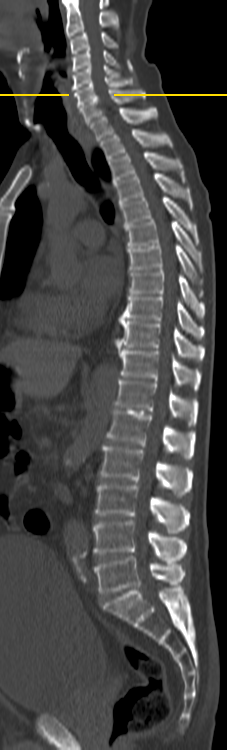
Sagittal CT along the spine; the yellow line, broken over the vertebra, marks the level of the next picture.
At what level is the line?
Level: C6.
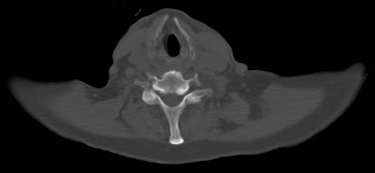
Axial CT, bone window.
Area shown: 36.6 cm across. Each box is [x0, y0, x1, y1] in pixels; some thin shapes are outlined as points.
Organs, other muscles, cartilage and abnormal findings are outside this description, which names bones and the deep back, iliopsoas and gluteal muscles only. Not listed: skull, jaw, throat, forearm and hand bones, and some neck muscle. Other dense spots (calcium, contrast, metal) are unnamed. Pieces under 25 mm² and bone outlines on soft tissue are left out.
C6 vertebra: [134, 70, 200, 94] and [143, 98, 154, 103]. Part of C7: outline 144,89 156,93 169,107 177,106 187,93 194,90 210,89 211,94 201,95 197,102 185,104 177,118 182,142 171,143 171,126 166,113 159,103 143,97. Left deep back muscles (part) at [181, 110, 213, 137]. Right deep back muscles (part): [127, 107, 163, 135].